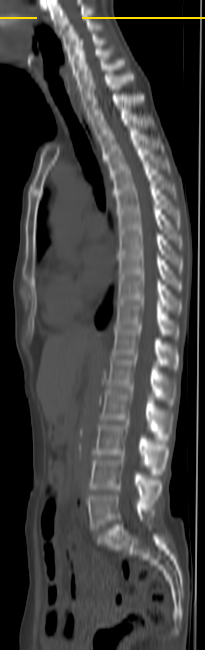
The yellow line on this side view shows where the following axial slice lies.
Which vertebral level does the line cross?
Level: C2.
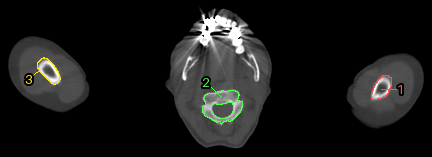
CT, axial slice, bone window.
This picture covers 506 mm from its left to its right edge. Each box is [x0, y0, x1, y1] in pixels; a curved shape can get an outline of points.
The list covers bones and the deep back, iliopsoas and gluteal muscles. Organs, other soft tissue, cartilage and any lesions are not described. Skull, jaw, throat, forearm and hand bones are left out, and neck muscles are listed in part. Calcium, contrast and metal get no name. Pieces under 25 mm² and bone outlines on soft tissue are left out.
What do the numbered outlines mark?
1: left humerus
2: C2 vertebra
3: right humerus